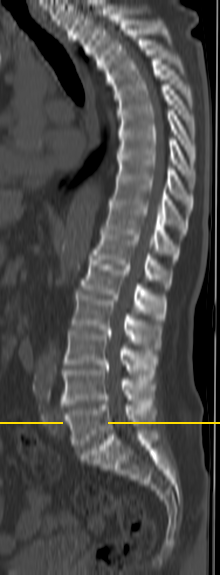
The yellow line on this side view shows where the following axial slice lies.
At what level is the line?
The line crosses the L5 vertebral body.
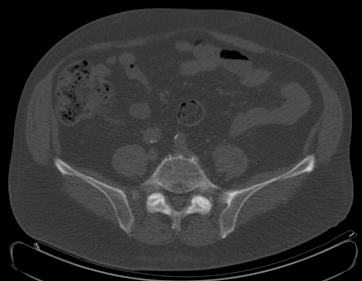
Transverse CT slice, bone window.
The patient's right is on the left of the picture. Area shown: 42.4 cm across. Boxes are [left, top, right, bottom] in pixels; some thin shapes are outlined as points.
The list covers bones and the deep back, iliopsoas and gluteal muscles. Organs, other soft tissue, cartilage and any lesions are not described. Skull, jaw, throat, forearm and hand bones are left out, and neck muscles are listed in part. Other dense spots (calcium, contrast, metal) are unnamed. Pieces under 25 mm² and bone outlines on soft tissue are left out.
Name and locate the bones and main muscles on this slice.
Anatomy:
L5: [144, 156, 217, 192] and outline 161,198 176,212 189,207 196,198 206,212 188,213 180,219 178,230 172,227 173,220 168,214 150,211 152,204
Left iliac bone: outline 311,155 314,163 309,172 272,182 254,192 239,209 233,229 224,237 220,235 219,217 234,191 283,174
Right iliac bone: outline 56,158 74,170 122,191 133,218 127,232 120,226 107,197 79,177 63,174 55,165
Sacrum: [220, 191, 231, 202]
Left paraspinal muscles: [183, 217, 216, 244]
Right paraspinal muscles: [135, 209, 171, 243]
Left gluteus medius: [239, 176, 304, 221]
Right gluteus medius: [61, 178, 112, 220]
Left psoas muscle: [212, 146, 245, 176]
Left iliopsoas muscle: [242, 182, 249, 185]
Right psoas muscle: [113, 146, 146, 175]
Right iliopsoas muscle: [96, 175, 106, 180]